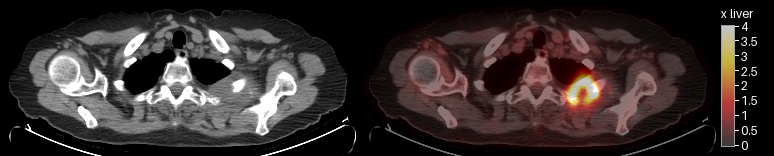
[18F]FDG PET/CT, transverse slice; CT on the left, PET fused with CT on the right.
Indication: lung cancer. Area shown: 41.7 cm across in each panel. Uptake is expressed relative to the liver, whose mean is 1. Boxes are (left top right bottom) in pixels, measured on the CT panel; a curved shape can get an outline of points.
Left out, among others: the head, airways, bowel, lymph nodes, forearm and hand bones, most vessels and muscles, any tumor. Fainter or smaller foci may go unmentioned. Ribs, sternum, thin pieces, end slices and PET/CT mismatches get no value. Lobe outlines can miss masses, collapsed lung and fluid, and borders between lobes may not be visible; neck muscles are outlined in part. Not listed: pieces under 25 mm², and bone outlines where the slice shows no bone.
Level of the thoracic inlet.
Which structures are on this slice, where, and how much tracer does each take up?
Outlined structures:
- Left upper lobe: (191 59 226 84)
- Right upper lobe: (125 51 173 92); mean uptake 0.2 times the liver's
- Left deep back muscles: (180 101 202 120); mean uptake 0.3 times the liver's
- Right deep back muscles: (149 100 172 119); mean uptake 0.3 times the liver's
- Left clavicle: (211 32 229 53)
- Right clavicle: (124 35 143 56)
- Right humerus: (49 55 81 92); mean uptake 0.2 times the liver's
- Left scapula: outline 283,72 292,77 295,91 278,98 276,111 266,122 267,131 260,133 257,131 258,116 251,107 273,87 277,76; mean uptake 0.4 times the liver's
- Right scapula: (65 70 106 96) and (77 106 96 126); mean uptake 0.5 times the liver's
- Vertebrae (parts of two levels): (163 59 191 82) and (148 86 203 105); mean uptake 0.6 times the liver's
- Right ribs: (124 58 135 66) and (115 81 123 90) and (137 89 155 100)
- Left ribs: (222 60 233 68) and (232 80 243 91) and (198 89 217 103)
A focus of increased uptake lies in the chest, left of the midline, next to the left upper lobe, at (204 71 240 108); peak over 4 x liver, where the scale ends.